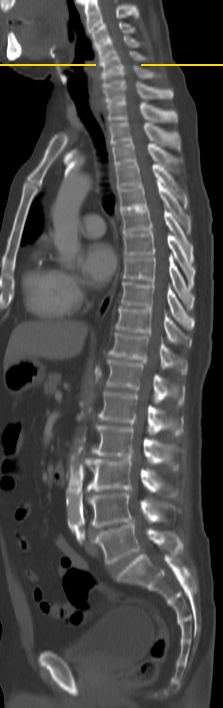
The yellow line on this side view shows where the following axial slice lies.
The line crosses the C5 vertebral body.
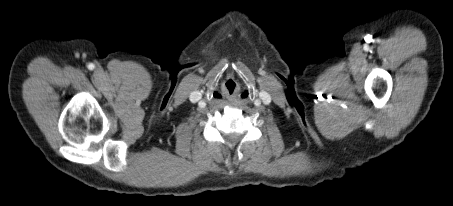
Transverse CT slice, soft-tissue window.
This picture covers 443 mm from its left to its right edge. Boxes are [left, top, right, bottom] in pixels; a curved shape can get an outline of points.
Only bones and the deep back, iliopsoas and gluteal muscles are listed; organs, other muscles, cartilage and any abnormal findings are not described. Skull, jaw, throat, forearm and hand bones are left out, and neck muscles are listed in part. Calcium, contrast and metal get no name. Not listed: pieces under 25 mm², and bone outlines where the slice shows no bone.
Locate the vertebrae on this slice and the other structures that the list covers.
C5 vertebra at [208, 107, 251, 131] and [242, 130, 261, 141] and [251, 113, 262, 124] and [206, 138, 219, 140] and [237, 145, 241, 158]. The part of C6 is at [203, 121, 222, 141] and [249, 127, 258, 132]. Right clavicle: [103, 140, 127, 169]. Left humerus: [365, 68, 391, 107]. Right humerus at [59, 92, 109, 149]. The left scapula is at [366, 123, 372, 128]. Right scapula at [60, 142, 104, 163]. Left deep back muscles (part): [242, 144, 258, 161]. The right deep back muscles (part) are at [196, 145, 219, 164].